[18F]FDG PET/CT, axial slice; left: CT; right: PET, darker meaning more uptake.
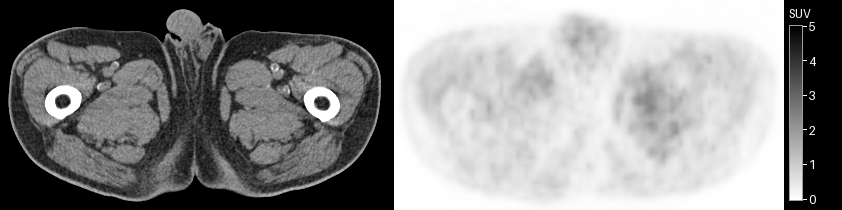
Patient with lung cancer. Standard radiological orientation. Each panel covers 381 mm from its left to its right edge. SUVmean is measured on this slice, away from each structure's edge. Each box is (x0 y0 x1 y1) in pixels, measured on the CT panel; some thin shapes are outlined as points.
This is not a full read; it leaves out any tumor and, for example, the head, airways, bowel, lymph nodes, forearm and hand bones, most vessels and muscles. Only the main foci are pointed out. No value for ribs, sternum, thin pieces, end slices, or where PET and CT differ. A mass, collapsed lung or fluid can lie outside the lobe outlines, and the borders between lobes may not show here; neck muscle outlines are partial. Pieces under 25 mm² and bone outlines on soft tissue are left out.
Level of the upper thighs, below the pelvic bones.
[{"structure": "left gluteus maximus", "location": "(277 131 336 175)", "uptake": "mean SUV 0.6"}, {"structure": "right gluteus maximus", "location": "(50 134 130 183)", "uptake": "mean SUV 0.7"}, {"structure": "left femur", "location": "(304 87 339 121)", "uptake": "mean SUV 0.6"}, {"structure": "right femur", "location": "(45 85 81 119)", "uptake": "mean SUV 0.6"}]